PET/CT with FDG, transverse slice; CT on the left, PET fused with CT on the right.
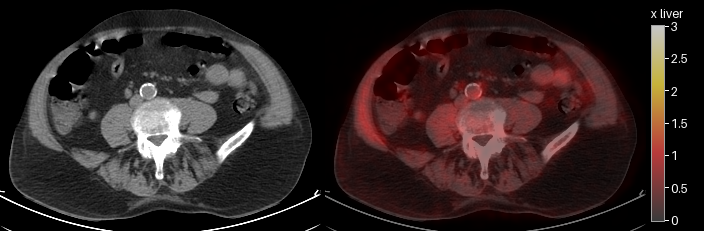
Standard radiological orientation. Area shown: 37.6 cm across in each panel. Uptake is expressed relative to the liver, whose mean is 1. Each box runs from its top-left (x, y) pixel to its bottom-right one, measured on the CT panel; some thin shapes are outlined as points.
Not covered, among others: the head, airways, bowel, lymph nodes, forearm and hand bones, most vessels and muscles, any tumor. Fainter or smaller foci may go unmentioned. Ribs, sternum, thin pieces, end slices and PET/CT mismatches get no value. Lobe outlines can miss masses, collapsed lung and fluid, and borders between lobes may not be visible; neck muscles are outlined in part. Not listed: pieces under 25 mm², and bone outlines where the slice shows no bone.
Level of the iliac crests.
Aorta: (140, 84) to (154, 97). Inferior vena cava at (130, 95) to (140, 105). The left deep back muscles are at (166, 152) to (214, 190), mean uptake 0.3 times the liver's. Right deep back muscles, (101, 157) to (155, 195), mean uptake 0.3 times the liver's. Left psoas, (179, 99) to (213, 132), mean uptake 0.5 times the liver's. Right psoas (102, 105) to (130, 145): mean uptake 0.7 times the liver's. Left ilium outline (250, 123) (252, 129) (247, 137) (222, 159) (217, 153) (222, 145): mean uptake 0.5 times the liver's. Vertebra (134, 112) to (199, 178): mean uptake 0.5 times the liver's.